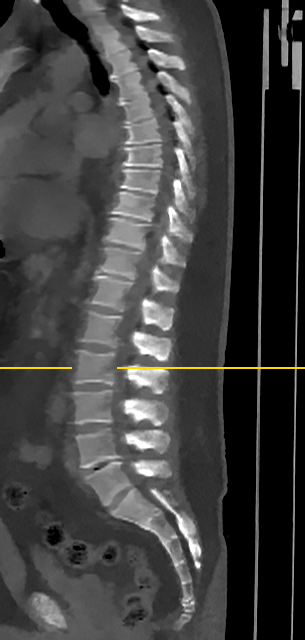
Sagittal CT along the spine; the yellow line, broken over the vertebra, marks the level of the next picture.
The line crosses the L2 vertebral body.
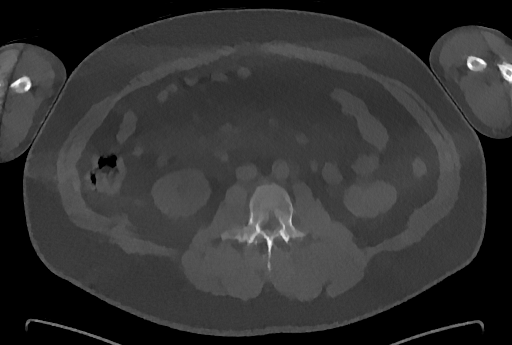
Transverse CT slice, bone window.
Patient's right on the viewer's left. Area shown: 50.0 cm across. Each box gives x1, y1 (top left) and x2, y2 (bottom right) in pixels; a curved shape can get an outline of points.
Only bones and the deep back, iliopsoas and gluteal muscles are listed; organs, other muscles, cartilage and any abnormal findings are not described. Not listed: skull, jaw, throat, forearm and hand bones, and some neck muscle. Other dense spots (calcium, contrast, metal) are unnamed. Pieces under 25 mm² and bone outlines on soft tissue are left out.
L2 at outline 262,185 277,185 286,191 292,205 291,226 297,233 288,235 286,241 280,237 274,239 269,273 269,251 263,237 256,235 252,241 248,237 241,240 221,238 224,231 241,230 249,224 253,195. Left paraspinal muscles: x1=275 y1=237 x2=360 y2=296. Right paraspinal muscles at x1=186 y1=243 x2=263 y2=295. The left psoas muscle is at x1=294 y1=185 x2=325 y2=227. The right psoas muscle is at x1=217 y1=188 x2=247 y2=222.